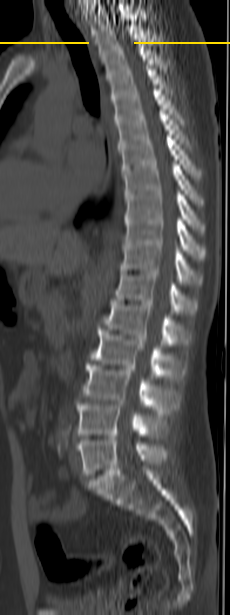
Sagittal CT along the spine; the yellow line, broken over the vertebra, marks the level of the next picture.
Level: T2.
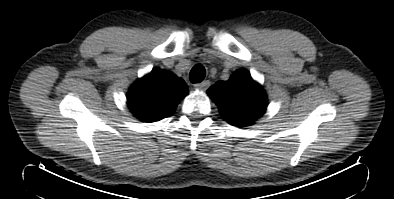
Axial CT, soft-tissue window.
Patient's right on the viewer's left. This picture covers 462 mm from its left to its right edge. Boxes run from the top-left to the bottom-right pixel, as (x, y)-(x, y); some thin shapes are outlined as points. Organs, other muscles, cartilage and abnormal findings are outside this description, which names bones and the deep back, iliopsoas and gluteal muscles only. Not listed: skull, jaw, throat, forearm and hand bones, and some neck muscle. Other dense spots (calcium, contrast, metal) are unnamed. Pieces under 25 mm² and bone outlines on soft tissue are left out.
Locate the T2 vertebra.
At (183, 91)-(209, 113) and (184, 124)-(208, 148).
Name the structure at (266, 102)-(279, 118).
Left 2nd rib.
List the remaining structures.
Right deep back muscles: (161, 129)-(188, 153)
Left clavicle: (216, 34)-(251, 61)
Left scapula: outline (323, 102) (333, 106) (335, 115) (331, 120) (317, 126) (316, 138) (304, 149) (297, 162) (292, 164) (291, 159) (299, 146) (297, 136) (288, 134) (270, 140) (269, 138) (294, 127)
Right 3rd rib: (127, 119)-(169, 132)
Left 3rd rib: (224, 126)-(258, 137)
Part of T3: (164, 116)-(188, 131) and (211, 127)-(223, 136) and (200, 118)-(210, 124)
Right clavicle: (151, 33)-(185, 58)
Right 2nd rib: (114, 92)-(125, 109)
Right scapula: outline (69, 94) (77, 95) (115, 131) (98, 129) (93, 133) (92, 144) (98, 163) (78, 135) (77, 122) (61, 113) (60, 104)
Left 1st rib: (250, 62)-(263, 84)
Left deep back muscles: (199, 131)-(225, 155)
Right 1st rib: (138, 65)-(151, 76)